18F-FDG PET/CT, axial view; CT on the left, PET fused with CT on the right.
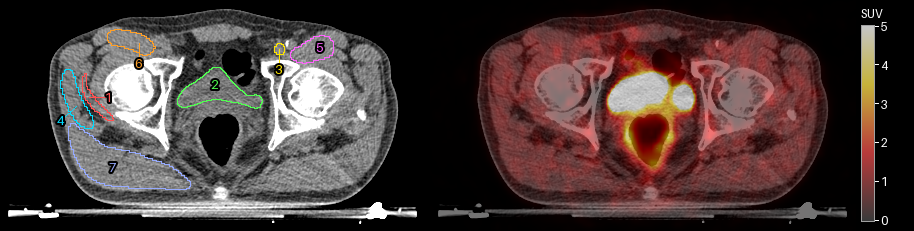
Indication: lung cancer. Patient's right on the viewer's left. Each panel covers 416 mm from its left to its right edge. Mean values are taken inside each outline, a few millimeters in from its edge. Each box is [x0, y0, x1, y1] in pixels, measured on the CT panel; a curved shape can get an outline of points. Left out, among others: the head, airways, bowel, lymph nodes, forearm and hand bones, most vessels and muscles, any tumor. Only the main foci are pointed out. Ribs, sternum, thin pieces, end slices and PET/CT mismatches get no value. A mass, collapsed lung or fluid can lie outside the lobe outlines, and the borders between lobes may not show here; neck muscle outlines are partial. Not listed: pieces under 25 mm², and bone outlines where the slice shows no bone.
Pelvis.
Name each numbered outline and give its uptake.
1: right gluteus minimus
2: urinary bladder, peak over SUV 5, where the scale ends
3: left external iliac or femoral vein
4: right gluteus medius, SUVmean about 0.8
5: left iliopsoas, SUVmean about 1.0
6: right iliopsoas, SUVmean about 0.8
7: right gluteus maximus, SUVmean about 0.8
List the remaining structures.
Left external iliac or femoral artery: [285, 40, 297, 49]
Right external iliac or femoral artery: [153, 36, 161, 45]
Right external iliac or femoral vein: [161, 41, 170, 52]
Left gluteus maximus: [250, 126, 380, 189]; SUVmean about 0.8
Left hip bone around the acetabulum: outline 276,60 290,61 298,66 284,78 281,87 284,105 291,110 295,107 301,112 318,115 321,123 315,128 287,135 270,149 274,101 270,80 262,74 261,63; SUVmean about 0.9
Right hip bone around the acetabulum: outline 151,58 173,61 183,58 180,74 170,83 164,106 166,148 152,132 131,125 117,114 125,107 130,109 146,103 151,93 149,102 156,99 159,81 144,65 144,61; SUVmean about 0.8
Coccyx or lowest sacrum: [216, 187, 224, 197]
Left femur: [288, 67, 345, 119] and [354, 108, 364, 121]; SUVmean about 0.5
Right femur: [104, 62, 153, 111]; SUVmean about 0.5
On PET there is increased uptake at [178, 72, 239, 112] and [242, 84, 263, 110], in or next to the urinary bladder (brightest of these: peak over SUV 5, where the scale ends).